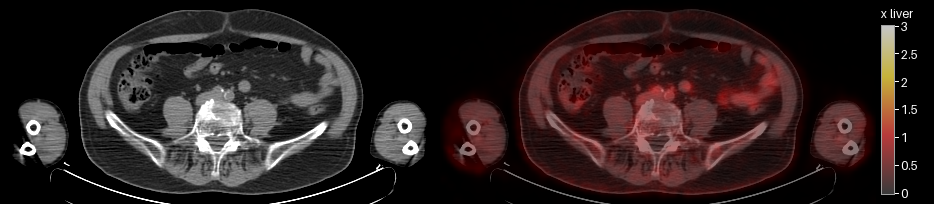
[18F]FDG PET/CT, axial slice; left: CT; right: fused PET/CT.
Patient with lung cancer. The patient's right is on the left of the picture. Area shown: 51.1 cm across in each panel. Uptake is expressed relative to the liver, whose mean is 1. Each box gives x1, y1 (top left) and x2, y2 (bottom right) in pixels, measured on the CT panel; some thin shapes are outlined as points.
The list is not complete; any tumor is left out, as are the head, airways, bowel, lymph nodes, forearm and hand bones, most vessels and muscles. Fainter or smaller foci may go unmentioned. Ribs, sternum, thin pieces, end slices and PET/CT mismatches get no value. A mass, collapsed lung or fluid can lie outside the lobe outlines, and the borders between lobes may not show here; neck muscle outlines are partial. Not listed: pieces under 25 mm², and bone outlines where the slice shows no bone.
Level of the iliac crests.
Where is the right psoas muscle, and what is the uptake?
At x1=165 y1=97 x2=192 y2=133; about 0.4 x liver.
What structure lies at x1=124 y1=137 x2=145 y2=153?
Right gluteus medius.
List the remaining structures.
Right common iliac vein: x1=197 y1=94 x2=209 y2=103
Right iliac bone: outline 108,113 113,114 134,133 158,143 164,152 161,164 157,164 137,141 113,127 107,119; about 0.5 x liver
Left paraspinal muscles: x1=222 y1=156 x2=260 y2=184; about 0.4 x liver
Left common iliac artery: x1=224 y1=90 x2=233 y2=100
Vertebra: outline 211,100 214,105 211,109 213,113 226,116 237,110 242,132 259,141 258,144 241,142 234,150 226,152 219,160 217,175 212,174 214,163 211,153 200,150 193,141 180,140 192,131 201,107; about 0.5 x liver
Right common iliac artery: x1=212 y1=86 x2=223 y2=95
Right paraspinal muscles: x1=167 y1=152 x2=211 y2=182; about 0.3 x liver
Left psoas muscle: x1=245 y1=101 x2=274 y2=134; about 0.3 x liver
Left common iliac vein: x1=213 y1=95 x2=219 y2=98
Left iliac bone: outline 322,123 326,123 326,126 319,135 293,147 272,167 266,167 271,145 302,136; about 0.5 x liver